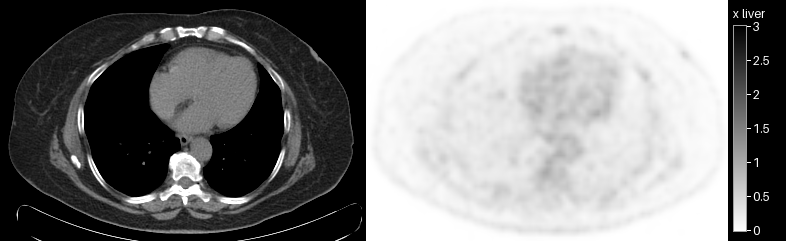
[18F]FDG PET/CT, axial view; left: CT; right: PET, darker meaning more uptake.
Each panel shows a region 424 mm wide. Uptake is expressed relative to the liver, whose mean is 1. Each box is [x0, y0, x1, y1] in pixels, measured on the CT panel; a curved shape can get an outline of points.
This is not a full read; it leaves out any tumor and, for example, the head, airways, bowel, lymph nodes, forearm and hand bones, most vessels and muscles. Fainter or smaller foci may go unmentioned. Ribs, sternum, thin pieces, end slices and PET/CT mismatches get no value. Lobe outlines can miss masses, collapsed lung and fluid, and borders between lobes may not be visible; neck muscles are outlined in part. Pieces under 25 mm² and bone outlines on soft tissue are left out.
Thoracic level.
Lower lobe of the left lung [204, 101, 283, 195]: about 0.3 x liver. Lower lobe of the right lung [84, 97, 179, 195]: about 0.3 x liver. The middle lobe of the right lung is at [85, 44, 168, 110], about 0.2 x liver. Upper lobe of the left lung: outline 260,66 277,85 280,100 267,102 259,110 248,114 260,92. The heart muscle is at outline 232,58 243,58 252,65 257,78 256,96 251,108 239,122 219,127 215,122 235,116 250,96 252,77 248,68 241,63 233,64 194,98 191,92 216,67. Left atrium, [174, 102, 213, 132], about 0.7 x liver. Right atrium, [148, 71, 188, 118], about 0.7 x liver. Left ventricle, [195, 64, 251, 121], about 0.6 x liver. Right ventricle [169, 48, 231, 92]: about 0.6 x liver. The aorta is at [190, 138, 211, 161], about 0.7 x liver. Left paraspinal muscles: [189, 197, 219, 211]. The right paraspinal muscles are at [149, 196, 180, 210], about 0.4 x liver. The right scapula is at [71, 156, 79, 167]. Sternum at [177, 28, 200, 37]. The vertebrae (parts of two levels) are at [172, 155, 199, 180] and [160, 185, 209, 201] and [182, 196, 186, 203]. Right ribs: [88, 66, 104, 84] and [78, 109, 83, 134] and [88, 158, 106, 189] and [129, 194, 157, 202]. Left ribs: [270, 71, 283, 90] and [284, 112, 289, 132] and [269, 151, 283, 181] and [217, 197, 245, 203].